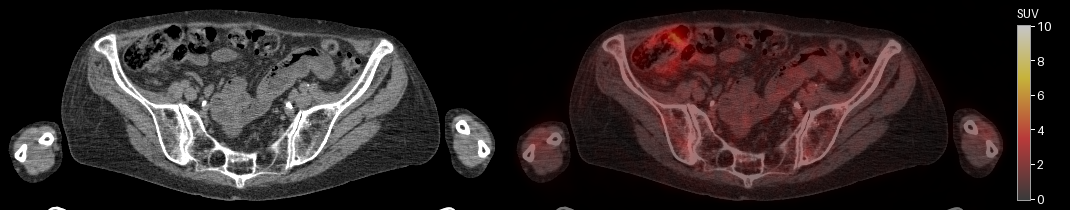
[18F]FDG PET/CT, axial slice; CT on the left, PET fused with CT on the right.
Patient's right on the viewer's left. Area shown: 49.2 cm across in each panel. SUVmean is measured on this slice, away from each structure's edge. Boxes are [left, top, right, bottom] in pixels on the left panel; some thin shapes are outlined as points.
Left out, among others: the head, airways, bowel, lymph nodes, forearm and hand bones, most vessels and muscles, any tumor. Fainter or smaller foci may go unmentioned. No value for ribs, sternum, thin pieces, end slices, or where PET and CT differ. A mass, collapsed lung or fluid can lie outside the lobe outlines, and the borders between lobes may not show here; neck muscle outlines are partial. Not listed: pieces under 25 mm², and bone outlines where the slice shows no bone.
Pelvis.
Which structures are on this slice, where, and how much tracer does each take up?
[{"structure": "left iliac vein", "location": "[295, 93, 308, 106]"}, {"structure": "right iliac vein", "location": "[186, 87, 195, 100]"}, {"structure": "left deep back muscles", "location": "[258, 176, 272, 183]"}, {"structure": "right deep back muscles", "location": "[199, 170, 232, 183]"}, {"structure": "left gluteus maximus", "location": "outline 370,121 377,121 378,129 365,143 325,171 311,177 293,178 296,172 317,161 333,145", "uptake": "SUVmean 0.7"}, {"structure": "right gluteus maximus", "location": "outline 127,125 140,133 162,158 188,170 191,175 175,174 145,157 125,134", "uptake": "SUVmean 0.6"}, {"structure": "left gluteus medius", "location": "outline 395,65 405,73 402,94 395,103 385,111 363,118 332,140 336,125 383,89", "uptake": "SUVmean 0.8"}, {"structure": "right gluteus medius", "location": "outline 95,75 101,76 151,119 154,141 108,98 95,91 92,83", "uptake": "SUVmean 0.7"}, {"structure": "left gluteus minimus", "location": "outline 384,58 389,58 388,72 377,91 368,100 343,114 344,108 362,95 372,83", "uptake": "SUVmean 0.8"}, {"structure": "right gluteus minimus", "location": "[101, 59, 120, 91]"}, {"structure": "left iliopsoas", "location": "[301, 76, 357, 103]", "uptake": "SUVmean 1.2"}, {"structure": "right iliopsoas", "location": "[136, 81, 188, 103]", "uptake": "SUVmean 1.3"}, {"structure": "left ilium", "location": "outline 383,39 392,45 392,51 378,61 368,87 338,113 318,154 311,160 293,164 292,139 301,118 299,115 316,105 340,101 355,86", "uptake": "SUVmean 1.3"}, {"structure": "right ilium", "location": "outline 112,33 118,63 129,83 150,102 181,105 178,111 188,136 186,164 176,163 164,154 152,113 119,86 109,61 96,51 95,42", "uptake": "SUVmean 1.5"}, {"structure": "sacrum", "location": "outline 186,107 200,116 206,134 219,144 233,152 255,153 254,161 259,169 272,164 276,153 270,147 298,115 289,144 291,166 280,174 264,172 246,178 240,188 234,178 217,169 201,171 187,154 190,133 181,112", "uptake": "SUVmean 1.1"}]
There is also increased uptake at [161, 32, 173, 43] (peak SUV 4.5 in this picture), outside the named organs.